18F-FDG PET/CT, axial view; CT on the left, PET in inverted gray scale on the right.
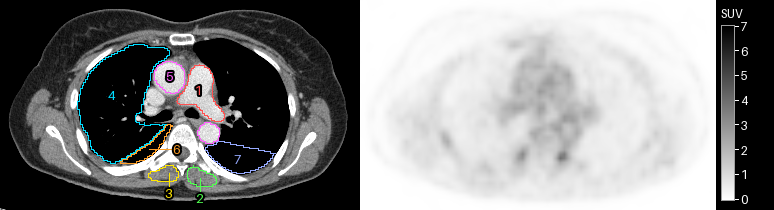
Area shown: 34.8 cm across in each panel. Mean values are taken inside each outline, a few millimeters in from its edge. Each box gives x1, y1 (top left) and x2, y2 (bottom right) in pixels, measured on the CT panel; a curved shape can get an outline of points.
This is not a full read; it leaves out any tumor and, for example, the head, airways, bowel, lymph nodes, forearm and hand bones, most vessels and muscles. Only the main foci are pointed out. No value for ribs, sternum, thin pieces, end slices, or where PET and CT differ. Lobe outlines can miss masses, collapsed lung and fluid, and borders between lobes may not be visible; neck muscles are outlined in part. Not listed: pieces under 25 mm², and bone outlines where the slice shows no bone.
Thoracic level.
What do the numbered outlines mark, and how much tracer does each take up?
1: pulmonary artery, SUVmean 2.0
2: left deep back muscles, SUVmean 0.9
3: right deep back muscles, SUVmean 1.0
4: right upper lobe, SUVmean 0.6
5: aorta, SUVmean 1.8
6: right lower lobe
7: left lower lobe, SUVmean 0.6
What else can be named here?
Left upper lobe: x1=194 y1=39 x2=289 y2=152; SUVmean 0.6
Left scapula: x1=279 y1=132 x2=315 y2=174
Right scapula: x1=46 y1=126 x2=90 y2=173
Sternum: x1=170 y1=34 x2=194 y2=44
Vertebrae (parts of two levels): x1=151 y1=125 x2=196 y2=169 and x1=200 y1=164 x2=209 y2=170 and x1=177 y1=165 x2=186 y2=173
Right ribs: x1=87 y1=50 x2=110 y2=70 and x1=71 y1=90 x2=76 y2=107 and x1=77 y1=130 x2=87 y2=153 and outline 165,142 165,151 146,169 121,175 108,172 107,168 130,167 139,164 151,157
Left ribs: x1=256 y1=51 x2=280 y2=70 and x1=288 y1=96 x2=295 y2=115 and x1=273 y1=142 x2=286 y2=166 and outline 199,144 215,163 235,174 241,180 233,180 215,172 198,152